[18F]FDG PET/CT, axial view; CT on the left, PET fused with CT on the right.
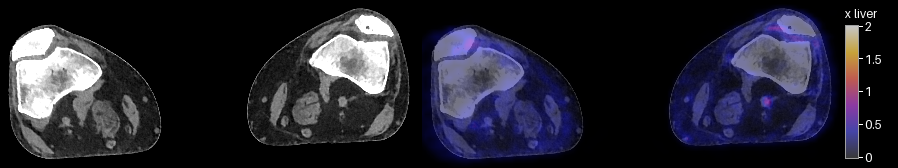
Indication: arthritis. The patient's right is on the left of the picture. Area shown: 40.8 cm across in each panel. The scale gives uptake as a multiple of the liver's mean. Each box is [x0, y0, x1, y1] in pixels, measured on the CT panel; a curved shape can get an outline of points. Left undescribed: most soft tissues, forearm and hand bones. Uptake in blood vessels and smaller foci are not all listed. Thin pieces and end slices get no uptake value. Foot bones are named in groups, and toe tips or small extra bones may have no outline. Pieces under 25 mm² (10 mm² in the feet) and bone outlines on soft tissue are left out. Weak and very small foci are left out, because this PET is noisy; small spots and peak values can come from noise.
Level of the knees.
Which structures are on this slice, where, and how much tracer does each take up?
Left femur, [310, 33, 389, 94], mean uptake 0.1 times the liver's. Right femur, [17, 46, 102, 118], mean uptake 0.1 times the liver's. Left patella [354, 13, 393, 35]: mean uptake 0.2 times the liver's. Right patella, [12, 27, 54, 58], mean uptake 0.3 times the liver's.